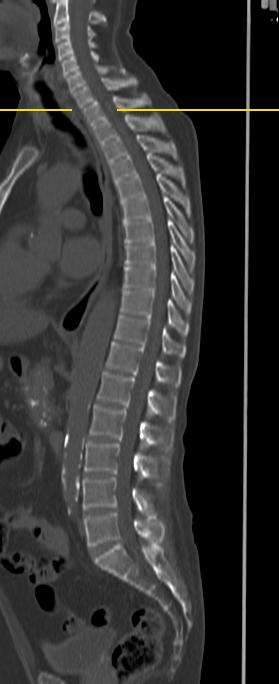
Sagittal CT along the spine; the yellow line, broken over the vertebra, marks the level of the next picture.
Level: T1.
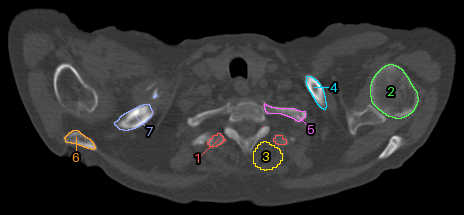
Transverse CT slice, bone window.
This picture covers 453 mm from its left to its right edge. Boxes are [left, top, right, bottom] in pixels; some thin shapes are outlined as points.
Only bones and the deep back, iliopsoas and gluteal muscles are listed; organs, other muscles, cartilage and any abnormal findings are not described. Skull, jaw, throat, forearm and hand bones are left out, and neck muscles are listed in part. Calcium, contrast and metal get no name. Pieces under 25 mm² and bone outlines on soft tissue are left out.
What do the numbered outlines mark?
1: T2
2: left humerus
3: left paraspinal muscles
4: left clavicle
5: left rib 1
6: right scapula
7: right clavicle
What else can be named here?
T1: [229, 102, 265, 121] and outline 226,127 236,131 243,138 256,135 261,128 269,129 263,137 257,139 251,152 246,155 238,142 224,132
Right rib 1: outline 228,104 229,108 226,113 213,115 196,126 187,123 187,119 194,118 204,111 217,110
Right rib 2: [193, 134, 209, 144]
Right humerus: [53, 62, 97, 116]
Left scapula: [347, 103, 386, 133] and [380, 135, 404, 157]
Right paraspinal muscles: [209, 142, 239, 167]